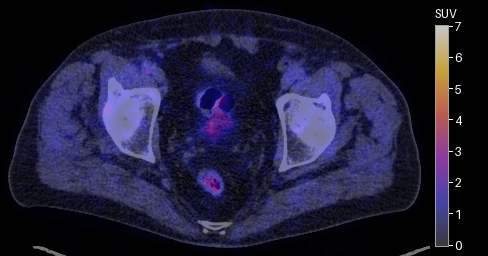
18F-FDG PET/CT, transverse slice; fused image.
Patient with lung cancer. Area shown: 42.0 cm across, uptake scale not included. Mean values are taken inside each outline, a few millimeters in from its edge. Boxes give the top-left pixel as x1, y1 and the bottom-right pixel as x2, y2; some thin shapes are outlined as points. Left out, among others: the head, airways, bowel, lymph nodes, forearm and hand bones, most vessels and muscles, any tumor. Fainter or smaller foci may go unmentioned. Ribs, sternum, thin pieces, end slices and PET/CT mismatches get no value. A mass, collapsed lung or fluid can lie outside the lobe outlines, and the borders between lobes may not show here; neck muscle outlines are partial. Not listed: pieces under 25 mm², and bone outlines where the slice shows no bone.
The slice passes through the pelvis.
| Structure | Location | Uptake |
|---|---|---|
| urinary bladder | x1=207 y1=120 x2=216 y2=130 and x1=217 y1=68 x2=227 y2=73 | - |
| left external iliac or femoral artery | x1=293 y1=66 x2=304 y2=78 | - |
| right external iliac or femoral artery | x1=142 y1=61 x2=153 y2=72 | - |
| left external iliac or femoral vein | x1=280 y1=72 x2=293 y2=88 | - |
| right external iliac or femoral vein | x1=151 y1=66 x2=164 y2=82 | - |
| left gluteus maximus | outline 384,159 389,164 390,179 379,191 345,195 291,215 269,228 246,232 237,229 242,221 280,190 | SUVmean 0.7 |
| right gluteus maximus | outline 45,146 68,158 109,164 150,184 186,216 189,231 179,231 107,195 51,185 43,179 39,169 40,155 | SUVmean 0.7 |
| left gluteus medius | x1=345 y1=99 x2=395 y2=165 | SUVmean 0.8 |
| right gluteus medius | x1=40 y1=81 x2=87 y2=155 | SUVmean 0.9 |
| left gluteus minimus | x1=327 y1=92 x2=361 y2=157 | SUVmean 0.8 |
| right gluteus minimus | outline 85,76 89,76 92,84 90,100 93,109 112,145 100,140 83,120 79,87 | SUVmean 0.8 |
| left iliopsoas | x1=293 y1=67 x2=344 y2=94 | SUVmean 1.0 |
| right iliopsoas | x1=100 y1=55 x2=150 y2=86 | SUVmean 1.1 |
| left ilium and acetabulum | x1=276 y1=93 x2=335 y2=171 | SUVmean 0.8 |
| right ilium and acetabulum | x1=102 y1=76 x2=159 y2=162 | SUVmean 1.0 |
| sacrum | x1=199 y1=221 x2=230 y2=231 | - |
| left femur | x1=308 y1=119 x2=319 y2=132 | - |